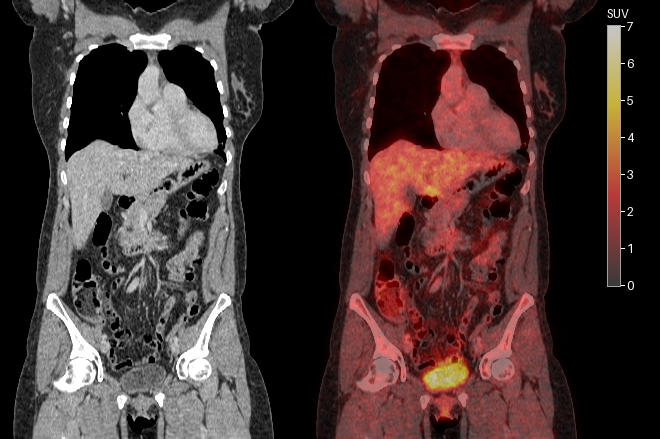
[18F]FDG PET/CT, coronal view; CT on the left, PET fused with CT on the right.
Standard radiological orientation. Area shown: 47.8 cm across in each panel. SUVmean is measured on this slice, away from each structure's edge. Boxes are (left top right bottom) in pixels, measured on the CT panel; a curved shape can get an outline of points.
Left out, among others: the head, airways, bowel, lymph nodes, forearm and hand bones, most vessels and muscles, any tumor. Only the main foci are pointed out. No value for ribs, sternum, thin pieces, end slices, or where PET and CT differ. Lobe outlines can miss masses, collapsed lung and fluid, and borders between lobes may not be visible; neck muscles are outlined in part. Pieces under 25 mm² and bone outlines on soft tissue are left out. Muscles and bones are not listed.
The plane lies in the front part of the trunk.
Anatomy and uptake:
Urinary bladder: (120 364 164 391); peak SUV 6.6 in this picture
Gallbladder: (100 189 111 209); SUVmean about 1.2
Liver: (66 141 192 247); SUVmean about 2.8
Left lower lobe: (215 150 225 158)
Right lower lobe: (65 109 116 158); SUVmean about 0.5
Right middle lobe: (71 92 136 149); SUVmean about 0.5
Left upper lobe: (158 47 225 143) and (217 144 222 149); SUVmean about 0.4
Right upper lobe: (74 45 146 97); SUVmean about 0.4
Pancreas: (119 195 164 241); SUVmean about 1.7
Stomach: outline 196,159 208,161 208,168 185,185 168,194 164,200 160,194 148,196 151,191 157,191 159,184 166,178 175,180 179,169; SUVmean about 1.2
Myocardium: outline 187,107 205,114 216,129 217,142 210,151 194,153 175,140 168,114; SUVmean about 1.4
Right atrium: (127 98 150 142); SUVmean about 1.7
Left ventricle: (184 114 212 147); SUVmean about 1.6
Right ventricle: (145 96 192 153); SUVmean about 1.7
Aorta: (137 66 163 108); SUVmean about 2.1
Left iliac artery: (173 336 177 340)
Right common iliac artery: (127 278 138 292)
Right iliac artery: (102 334 106 339)
Left external iliac or femoral vein: (170 341 178 355)
Right external iliac vein: (100 340 108 354); SUVmean about 2.0
Portal and splenic vein: (142 210 144 215) and (126 169 130 173)
Pulmonary artery: (162 83 183 97); SUVmean about 1.6